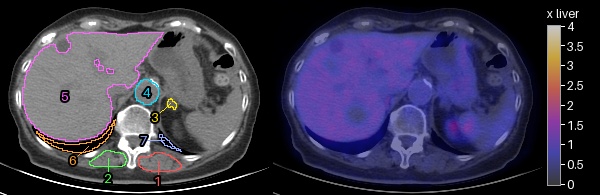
PET/CT with FDG, transverse slice; CT on the left, PET fused with CT on the right.
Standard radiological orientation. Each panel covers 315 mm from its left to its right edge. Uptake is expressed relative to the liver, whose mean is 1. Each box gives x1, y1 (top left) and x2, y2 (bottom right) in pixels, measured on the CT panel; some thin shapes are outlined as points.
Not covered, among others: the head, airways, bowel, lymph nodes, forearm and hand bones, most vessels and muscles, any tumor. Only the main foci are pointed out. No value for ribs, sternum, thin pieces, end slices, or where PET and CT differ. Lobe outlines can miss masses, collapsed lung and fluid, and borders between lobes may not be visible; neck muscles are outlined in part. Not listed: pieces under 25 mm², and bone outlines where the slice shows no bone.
Level of the lung bases and upper abdomen.
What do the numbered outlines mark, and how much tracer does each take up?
1: left deep back muscles, mean uptake 0.4 times the liver's
2: right deep back muscles, mean uptake 0.4 times the liver's
3: left adrenal gland
4: aorta, mean uptake 0.8 times the liver's
5: liver, here 1.0 times the whole liver's mean
6: right lower lobe
7: left lower lobe
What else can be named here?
Right adrenal gland: x1=112 y1=99 x2=115 y2=106
Left kidney: x1=173 y1=123 x2=179 y2=134
Spleen: x1=186 y1=88 x2=240 y2=148; mean uptake 0.7 times the liver's
Stomach: x1=148 y1=30 x2=204 y2=106; mean uptake 0.7 times the liver's
Inferior vena cava: x1=108 y1=85 x2=126 y2=96
Vertebrae (parts of two levels): x1=122 y1=105 x2=152 y2=151 and x1=119 y1=137 x2=126 y2=144 and outline 119,145 125,145 132,150 141,147 145,148 146,151 136,155 134,166 131,168 128,166 129,157 127,153 120,149
Right ribs: x1=39 y1=40 x2=44 y2=45 and x1=22 y1=61 x2=29 y2=71 and x1=16 y1=91 x2=20 y2=106 and x1=37 y1=138 x2=50 y2=148 and x1=85 y1=152 x2=96 y2=156
Left ribs: x1=225 y1=44 x2=235 y2=56 and x1=240 y1=71 x2=245 y2=82 and x1=242 y1=96 x2=247 y2=110 and x1=222 y1=133 x2=234 y2=145 and x1=184 y1=156 x2=198 y2=160